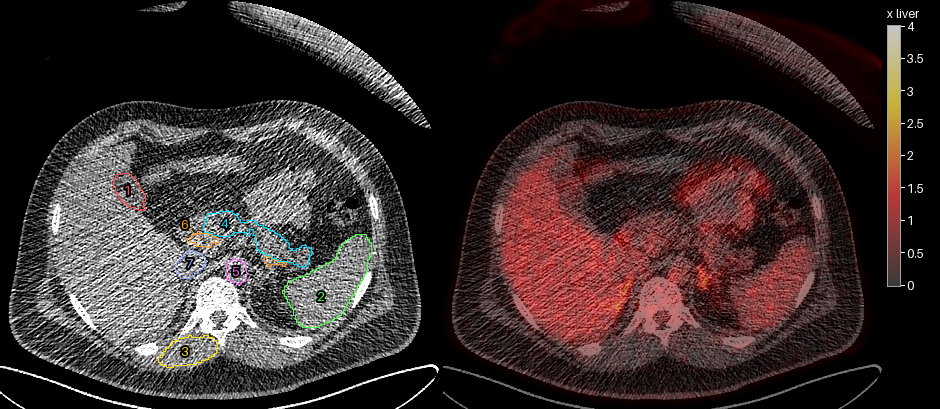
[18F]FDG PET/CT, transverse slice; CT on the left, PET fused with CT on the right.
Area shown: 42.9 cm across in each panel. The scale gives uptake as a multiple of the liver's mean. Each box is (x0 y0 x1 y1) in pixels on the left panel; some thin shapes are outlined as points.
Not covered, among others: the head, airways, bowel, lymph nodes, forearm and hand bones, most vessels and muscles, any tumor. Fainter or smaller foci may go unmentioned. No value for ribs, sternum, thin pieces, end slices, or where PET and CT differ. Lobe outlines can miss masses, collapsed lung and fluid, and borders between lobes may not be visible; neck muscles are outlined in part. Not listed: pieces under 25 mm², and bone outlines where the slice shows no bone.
The slice passes through the abdomen.
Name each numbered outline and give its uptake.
1: gallbladder, mean uptake 0.6 times the liver's
2: spleen, mean uptake 0.8 times the liver's
3: right deep back muscles, mean uptake 0.2 times the liver's
4: pancreas, mean uptake 0.6 times the liver's
5: aorta, mean uptake 0.9 times the liver's
6: portal and splenic vein
7: inferior vena cava, mean uptake 0.9 times the liver's
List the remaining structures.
Left adrenal gland: (255 267 268 289)
Right adrenal gland: (181 280 188 293)
Liver: (60 141 183 336); here 1.1 times the whole liver's mean
Left deep back muscles: (226 331 284 365); mean uptake 0.2 times the liver's
Vertebrae (parts of two levels): (197 278 239 327) and (203 326 234 344); mean uptake 0.9 times the liver's
Right ribs: (52 206 59 233) and (71 295 94 328) and (182 311 199 333) and (137 343 157 354)
Left ribs: (369 197 378 219) and (352 274 370 307) and (238 307 255 326) and (280 337 310 347)